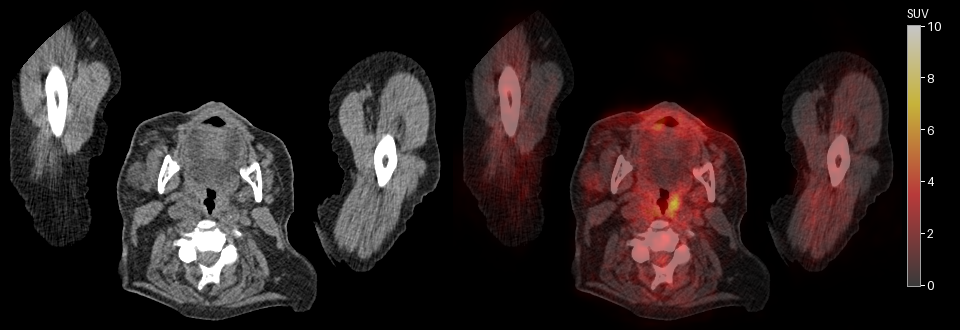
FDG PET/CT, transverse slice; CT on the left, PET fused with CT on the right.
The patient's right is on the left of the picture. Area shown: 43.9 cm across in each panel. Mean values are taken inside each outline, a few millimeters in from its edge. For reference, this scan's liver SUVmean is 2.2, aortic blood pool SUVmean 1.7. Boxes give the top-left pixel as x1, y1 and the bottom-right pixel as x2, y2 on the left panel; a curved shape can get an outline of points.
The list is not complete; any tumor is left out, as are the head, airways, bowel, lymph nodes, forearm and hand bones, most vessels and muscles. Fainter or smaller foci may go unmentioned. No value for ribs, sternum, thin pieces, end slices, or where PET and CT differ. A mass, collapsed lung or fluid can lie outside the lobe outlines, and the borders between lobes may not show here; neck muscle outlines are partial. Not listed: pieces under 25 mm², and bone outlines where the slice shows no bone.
Level of the middle cervical spine.
Left humerus x1=375 y1=133 x2=396 y2=184: SUVmean 1.9. The right humerus is at x1=46 y1=64 x2=66 y2=132, SUVmean 1.8. Cervical vertebrae (parts of three levels), x1=198 y1=221 x2=214 y2=228 and x1=173 y1=229 x2=224 y2=249 and x1=235 y1=230 x2=240 y2=237 and x1=215 y1=241 x2=223 y2=249 and x1=179 y1=246 x2=195 y2=260 and outline 230,246 235,249 235,257 221,266 218,282 207,282 199,288 204,276 201,264 208,269 215,266 221,259 222,250, SUVmean 2.5.
There is a focus of increased uptake at the level of the middle of the neck, near the midline, in front of the spine (peak SUV 7.0 in this picture), at x1=186 y1=186 x2=234 y2=227. A focus of increased uptake lies at the level of the middle of the neck, over 4 cm in front of the spine, near the midline, at x1=185 y1=110 x2=218 y2=134; peak SUV 5.0 in this picture. There is a focus of increased uptake at the level of the middle of the neck, over 4 cm in front of the spine (peak SUV 4.0 in this picture), at x1=220 y1=113 x2=254 y2=137.